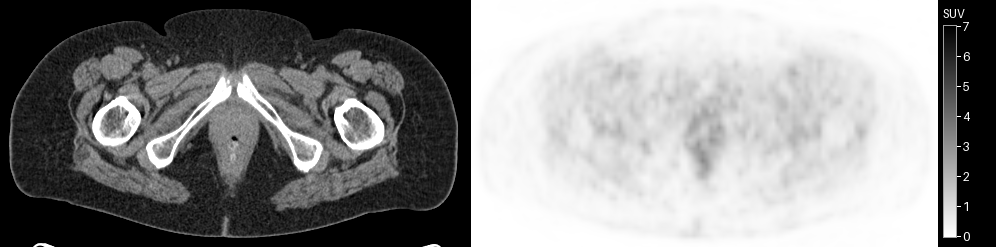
18F-FDG PET/CT, axial view; left: CT; right: PET, darker meaning more uptake.
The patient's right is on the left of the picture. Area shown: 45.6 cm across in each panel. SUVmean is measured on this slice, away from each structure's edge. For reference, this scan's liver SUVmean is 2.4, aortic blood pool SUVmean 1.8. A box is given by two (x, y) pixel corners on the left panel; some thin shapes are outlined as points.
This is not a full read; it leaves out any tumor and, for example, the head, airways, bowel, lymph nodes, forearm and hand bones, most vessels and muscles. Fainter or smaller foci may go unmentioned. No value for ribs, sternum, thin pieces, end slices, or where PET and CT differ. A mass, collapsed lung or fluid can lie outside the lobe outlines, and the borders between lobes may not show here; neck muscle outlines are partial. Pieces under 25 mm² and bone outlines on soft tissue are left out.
Pelvis.
Anatomy and uptake:
- Left gluteus maximus: (276, 151)-(394, 209); SUVmean 0.7
- Right gluteus maximus: (76, 148)-(186, 201); SUVmean 0.7
- Left iliopsoas: (333, 84)-(352, 101); SUVmean 1.1
- Right iliopsoas: (121, 84)-(138, 99)
- Left ischium and pubic bone: outline (244, 73) (288, 130) (317, 140) (321, 149) (314, 166) (307, 170) (298, 169) (287, 142) (251, 103) (238, 95) (238, 82); SUVmean 1.2
- Right ischium and pubic bone: outline (222, 76) (231, 85) (229, 95) (184, 133) (166, 166) (156, 167) (148, 156) (147, 145) (151, 140) (180, 128) (210, 96); SUVmean 1.0
- Left femur: (334, 98)-(384, 150); SUVmean 0.9
- Right femur: (92, 96)-(141, 146); SUVmean 0.9